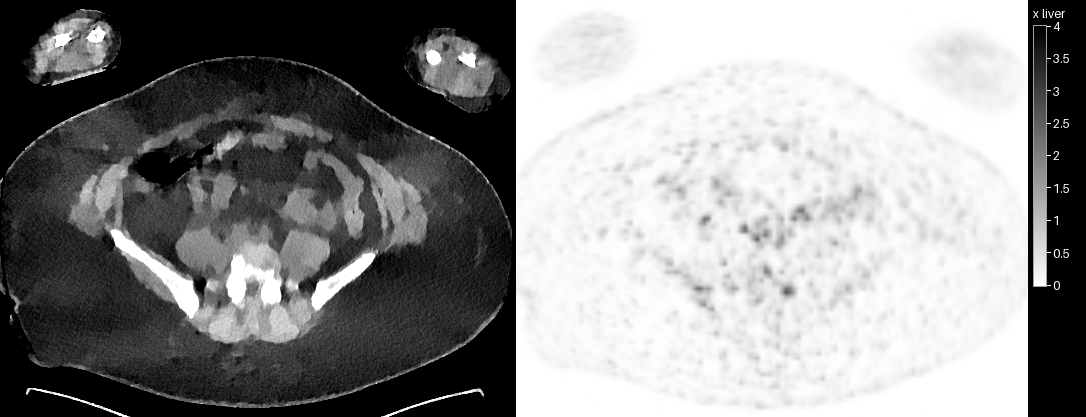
18F-FDG PET/CT, axial view; CT on the left, PET in inverted gray scale on the right.
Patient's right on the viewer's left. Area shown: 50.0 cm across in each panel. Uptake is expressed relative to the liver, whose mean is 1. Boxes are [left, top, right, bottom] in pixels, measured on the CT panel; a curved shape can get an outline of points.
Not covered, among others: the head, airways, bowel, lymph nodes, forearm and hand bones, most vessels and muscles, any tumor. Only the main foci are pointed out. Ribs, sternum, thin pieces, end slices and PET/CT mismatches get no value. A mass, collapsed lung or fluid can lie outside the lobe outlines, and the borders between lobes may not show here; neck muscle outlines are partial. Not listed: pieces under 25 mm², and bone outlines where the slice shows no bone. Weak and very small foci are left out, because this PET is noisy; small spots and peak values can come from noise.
Lower abdomen, at the iliac crests.
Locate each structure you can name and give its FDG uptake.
Structures:
Left common iliac artery: [260, 226, 273, 239]
Right iliac artery: [232, 223, 247, 236]
Left common iliac vein: [240, 235, 265, 242]
Right common iliac vein: [223, 235, 239, 249]
Left deep back muscles: [260, 300, 310, 340]; mean uptake 0.3 times the liver's
Right deep back muscles: [200, 297, 248, 339]; mean uptake 0.2 times the liver's
Right gluteus medius: outline 127,258 156,275 170,290 170,300 161,299 138,282 124,265; mean uptake 0.1 times the liver's
Left psoas: [281, 232, 327, 274]; mean uptake 0.4 times the liver's
Right psoas: [177, 230, 228, 271]; mean uptake 0.3 times the liver's
Right iliacus: [158, 257, 171, 266]
Left ilium: outline 371,251 377,251 374,261 315,310 310,302 316,285; mean uptake 0.6 times the liver's
Right ilium: outline 110,228 117,229 136,248 191,282 198,300 192,317 179,308 170,289 148,267 113,244; mean uptake 0.8 times the liver's
Vertebrae (parts of two levels): [207, 255, 281, 301] and [284, 280, 298, 290] and [262, 288, 272, 302] and [236, 291, 243, 301]; mean uptake 0.9 times the liver's